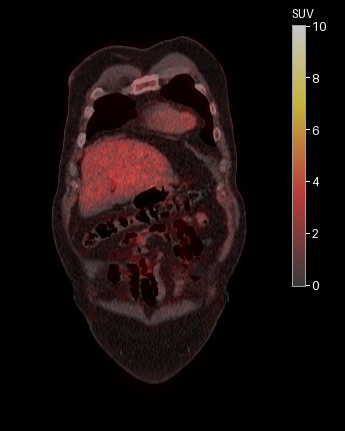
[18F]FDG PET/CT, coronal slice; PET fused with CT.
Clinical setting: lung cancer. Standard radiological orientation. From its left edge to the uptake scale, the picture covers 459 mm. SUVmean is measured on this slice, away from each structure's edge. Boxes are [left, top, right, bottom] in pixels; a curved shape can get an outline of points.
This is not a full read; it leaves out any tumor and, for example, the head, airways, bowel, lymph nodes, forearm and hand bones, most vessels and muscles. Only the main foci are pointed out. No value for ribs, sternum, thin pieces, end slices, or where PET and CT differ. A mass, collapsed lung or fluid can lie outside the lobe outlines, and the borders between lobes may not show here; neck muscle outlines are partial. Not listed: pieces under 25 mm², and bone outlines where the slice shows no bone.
The plane lies in the front part of the trunk.
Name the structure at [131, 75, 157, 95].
Sternum.
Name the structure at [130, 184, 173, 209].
Stomach, SUVmean 0.4.
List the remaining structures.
Myocardium: [180, 112, 196, 130]
Left ribs: [196, 84, 205, 95] and [210, 103, 214, 113] and [213, 127, 219, 140]
Right middle lobe: [86, 96, 133, 138]; SUVmean 0.3
Right ventricle: [144, 101, 184, 136]; SUVmean 1.6
Liver: [79, 139, 176, 216]; SUVmean 2.4
Left upper lobe: outline 179,75 190,77 196,91 206,99 210,117 212,118 213,143 200,138 200,133 206,122 195,108 184,102 168,98 161,93 162,88; SUVmean 0.4
Right ribs: [90, 90, 95, 96] and [84, 109, 86, 115] and [77, 133, 84, 145]